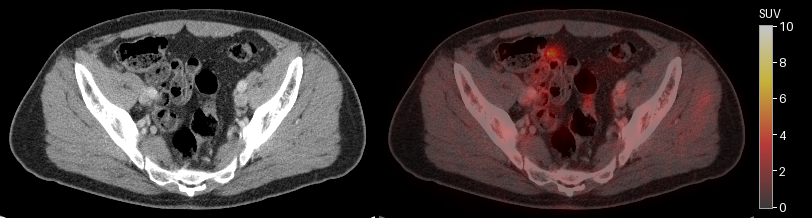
18F-FDG PET/CT, axial slice; CT on the left, PET fused with CT on the right.
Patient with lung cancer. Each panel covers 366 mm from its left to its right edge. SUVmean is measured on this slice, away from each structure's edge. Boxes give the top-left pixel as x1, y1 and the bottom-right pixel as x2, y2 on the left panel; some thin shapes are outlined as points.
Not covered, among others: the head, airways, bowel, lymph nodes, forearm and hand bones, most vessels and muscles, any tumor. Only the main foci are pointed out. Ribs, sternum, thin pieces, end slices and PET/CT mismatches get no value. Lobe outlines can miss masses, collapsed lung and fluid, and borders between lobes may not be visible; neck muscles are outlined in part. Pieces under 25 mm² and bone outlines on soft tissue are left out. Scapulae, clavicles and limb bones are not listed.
Pelvis.
The left iliac artery is at x1=237 y1=80 x2=247 y2=90. The right iliac artery is at x1=148 y1=86 x2=156 y2=96. The left iliac vein is at x1=234 y1=91 x2=247 y2=105. Right iliac vein at x1=138 y1=92 x2=150 y2=104. The left gluteus maximus is at x1=232 y1=139 x2=336 y2=190, SUVmean 0.7. The right gluteus maximus is at outline 49,137 139,171 150,182 150,190 138,192 58,164 49,155, SUVmean 0.6. Left gluteus medius, x1=271 y1=63 x2=338 y2=147, SUVmean 1.2. Right gluteus medius outline 52,72 59,74 65,104 71,113 98,136 113,143 116,153 63,141 52,135 45,116 45,88: SUVmean 0.7. Left gluteus minimus outline 309,60 318,63 318,70 307,104 296,118 283,124 299,96 303,68: SUVmean 0.9. The right gluteus minimus is at outline 63,65 70,66 80,99 102,130 83,121 72,108 61,75, SUVmean 0.9. Left iliopsoas, x1=246 y1=46 x2=296 y2=104, SUVmean 0.7. Right iliopsoas, x1=78 y1=54 x2=139 y2=107, SUVmean 0.8. Left hip bone outline 297,57 301,57 302,71 293,104 268,138 251,151 243,164 240,154 248,144 245,131 255,109 277,93 289,65: SUVmean 1.4. The right hip bone is at outline 75,63 90,72 94,84 109,102 130,116 136,129 134,142 142,157 141,165 132,161 89,110 75,75, SUVmean 1.4. Sacrum, outline 146,159 171,173 182,169 217,173 234,160 234,170 228,181 215,181 212,176 205,180 204,188 188,195 176,182 158,184 149,178, SUVmean 1.1.
Further areas of uptake in the abdomen or pelvis: x1=168 y1=49 x2=177 y2=56; peak SUV 4.9 in this picture.